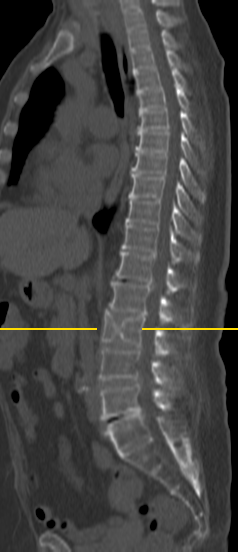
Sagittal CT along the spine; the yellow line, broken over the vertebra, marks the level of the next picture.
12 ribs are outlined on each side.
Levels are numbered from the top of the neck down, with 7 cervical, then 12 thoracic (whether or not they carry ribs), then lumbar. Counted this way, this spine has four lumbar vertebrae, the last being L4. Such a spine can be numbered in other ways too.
The line crosses the L2 vertebral body.
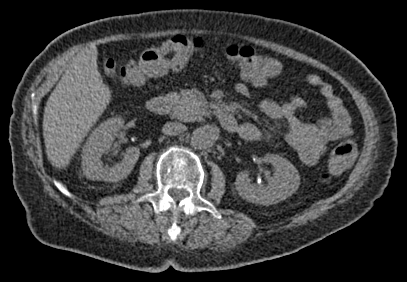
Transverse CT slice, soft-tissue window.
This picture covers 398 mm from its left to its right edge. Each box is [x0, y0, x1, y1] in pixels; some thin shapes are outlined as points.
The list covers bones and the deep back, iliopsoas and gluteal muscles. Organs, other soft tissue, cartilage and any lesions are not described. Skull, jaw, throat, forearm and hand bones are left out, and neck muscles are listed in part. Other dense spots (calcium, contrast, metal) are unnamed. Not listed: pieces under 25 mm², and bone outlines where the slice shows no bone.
The part of L1 is at [168, 223, 179, 238] and [185, 205, 188, 213] and [163, 202, 168, 208]. The L2 vertebra is at [137, 148, 221, 218]. The right 11th rib is at [54, 180, 68, 195]. Left deep back muscles at [183, 214, 245, 248]. The right deep back muscles are at [100, 205, 168, 242]. Left psoas: [209, 165, 222, 199]. Right psoas at [137, 156, 151, 190].